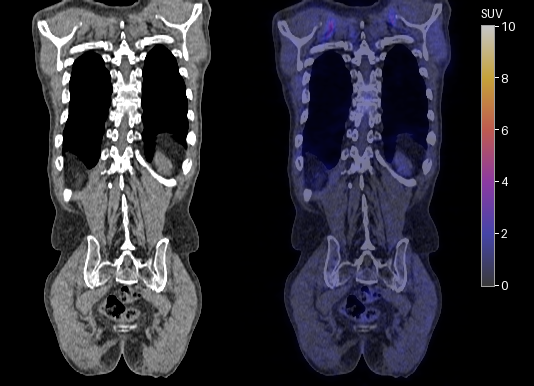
[18F]FDG PET/CT, coronal view; CT on the left, PET fused with CT on the right.
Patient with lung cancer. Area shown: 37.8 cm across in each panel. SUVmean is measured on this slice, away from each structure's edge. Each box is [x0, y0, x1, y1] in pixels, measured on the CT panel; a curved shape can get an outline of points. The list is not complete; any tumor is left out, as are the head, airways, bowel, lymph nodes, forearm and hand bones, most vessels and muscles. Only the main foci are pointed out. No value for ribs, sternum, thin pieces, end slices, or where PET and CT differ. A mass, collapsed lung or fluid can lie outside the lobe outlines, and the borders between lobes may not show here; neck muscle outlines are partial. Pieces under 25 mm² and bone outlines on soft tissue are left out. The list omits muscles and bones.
The plane lies in the back part of the trunk.
Left kidney at [154, 152, 170, 171]. The lower lobe of the left lung is at [141, 47, 186, 158], mean SUV 0.3. The lower lobe of the right lung is at [63, 67, 111, 168], mean SUV 0.4. Upper lobe of the right lung, [72, 54, 102, 74], mean SUV 0.4.
Focal uptake in the chest, right of the midline, at [86, 21, 92, 36]: SUV up to 3.2 here.